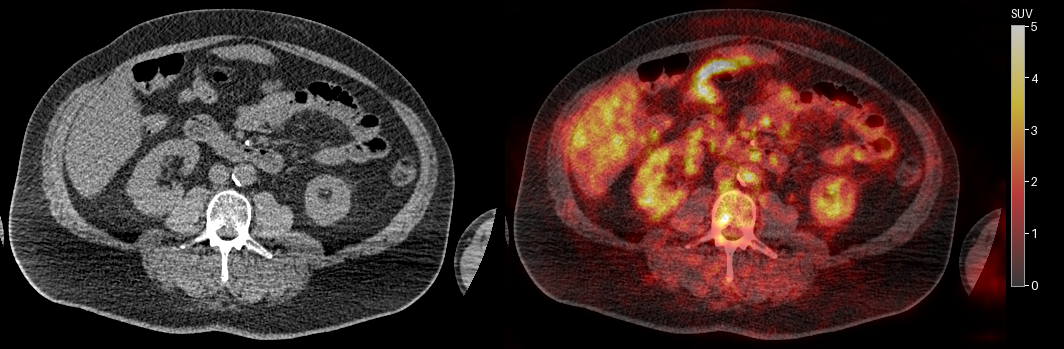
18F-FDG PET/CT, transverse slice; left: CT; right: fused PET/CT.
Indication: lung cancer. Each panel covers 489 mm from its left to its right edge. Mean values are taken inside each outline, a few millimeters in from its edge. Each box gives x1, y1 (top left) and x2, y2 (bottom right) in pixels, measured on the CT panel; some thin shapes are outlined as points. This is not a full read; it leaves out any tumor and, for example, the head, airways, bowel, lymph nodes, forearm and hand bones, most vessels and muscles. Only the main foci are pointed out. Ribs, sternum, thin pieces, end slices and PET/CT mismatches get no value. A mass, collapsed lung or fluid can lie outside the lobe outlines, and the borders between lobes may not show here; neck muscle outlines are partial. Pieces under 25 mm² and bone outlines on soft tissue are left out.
Abdomen.
Left kidney, x1=304 y1=176 x2=349 y2=224, SUVmean 2.6. Right kidney, x1=127 y1=139 x2=199 y2=215, SUVmean 3.0. Liver x1=64 y1=71 x2=142 y2=196: SUVmean 2.5. Aorta x1=232 y1=163 x2=256 y2=185: SUVmean 3.2. Inferior vena cava, x1=209 y1=163 x2=228 y2=182, SUVmean 1.6. Left deep back muscles x1=230 y1=253 x2=303 y2=301: SUVmean 1.2. Right deep back muscles x1=149 y1=249 x2=220 y2=295: SUVmean 1.2. The left psoas is at x1=255 y1=192 x2=291 y2=238, SUVmean 1.0. The right psoas is at x1=167 y1=188 x2=206 y2=233, SUVmean 1.1. Vertebra, outline 223,191 237,192 248,200 246,235 271,256 245,244 239,248 233,245 226,254 225,281 221,278 223,256 220,246 210,245 208,236 193,241 207,231 207,208 213,197, SUVmean 2.9.
Increased uptake in or close to the right kidney lies at x1=138 y1=194 x2=146 y2=202; peak SUV 4.5 in this picture.
There is also increased uptake at x1=191 y1=60 x2=229 y2=97 (peak above SUV 5, the top of the scale).